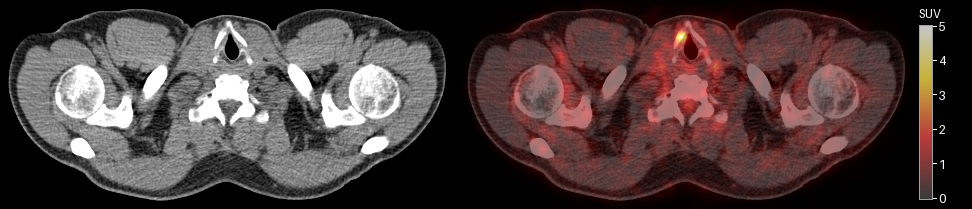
[18F]FDG PET/CT, transverse slice; left: CT; right: fused PET/CT.
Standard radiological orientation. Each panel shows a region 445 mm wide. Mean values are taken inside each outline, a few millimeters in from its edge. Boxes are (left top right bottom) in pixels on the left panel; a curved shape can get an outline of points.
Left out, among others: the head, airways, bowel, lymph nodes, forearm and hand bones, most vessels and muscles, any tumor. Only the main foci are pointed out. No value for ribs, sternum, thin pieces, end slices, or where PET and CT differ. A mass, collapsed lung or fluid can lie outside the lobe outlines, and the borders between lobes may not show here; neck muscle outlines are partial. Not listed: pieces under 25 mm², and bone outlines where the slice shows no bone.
Level of the lower cervical spine.
| Structure | Location | Uptake |
|---|---|---|
| left paraspinal muscles (part) | (234 119 260 152) | mean SUV 0.8 |
| right paraspinal muscles (part) | (191 120 219 149) | mean SUV 0.7 |
| left clavicle | (287 64 311 100) | mean SUV 0.5 |
| right clavicle | (143 65 167 102) | mean SUV 0.5 |
| left humerus | (349 64 399 118) | mean SUV 0.5 |
| right humerus | (55 65 104 119) | mean SUV 0.5 |
| left scapula | (321 94 367 127) and (362 136 388 153) | mean SUV 0.8 |
| right scapula | (84 95 132 127) and (70 138 93 158) | mean SUV 1.0 |
| vertebrae (parts of three levels) | (220 74 240 79) and outline 217,79 220,83 248,83 246,93 260,102 248,98 253,113 238,116 231,124 232,116 243,102 236,98 218,98 217,104 211,102 207,106 222,113 223,124 216,115 209,115 204,110 204,102 195,99 213,90 and (208 103 219 109) and (189 107 208 121) and (257 111 268 121) | mean SUV 1.1 |
There is a focus of increased uptake in the lower neck, near the midline, in front of the spine (SUV up to 4.6 here), at (217 32 227 42).